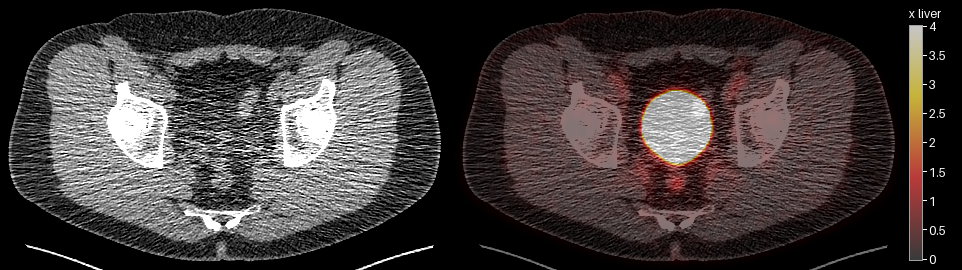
[18F]FDG PET/CT, axial view; CT on the left, PET fused with CT on the right.
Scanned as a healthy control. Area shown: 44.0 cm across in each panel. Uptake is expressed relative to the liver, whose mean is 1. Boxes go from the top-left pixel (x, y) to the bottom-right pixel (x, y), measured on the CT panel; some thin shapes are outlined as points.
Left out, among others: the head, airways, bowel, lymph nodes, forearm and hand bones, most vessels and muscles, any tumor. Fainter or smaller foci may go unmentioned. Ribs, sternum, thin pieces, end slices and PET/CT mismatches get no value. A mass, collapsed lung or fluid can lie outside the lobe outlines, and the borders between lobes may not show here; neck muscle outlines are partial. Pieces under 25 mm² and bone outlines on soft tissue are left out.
The slice passes through the pelvis.
The left external iliac artery is at (278, 70) to (291, 80). Right external iliac artery: (155, 73) to (165, 82). Left external iliac vein at (266, 78) to (282, 102). The right external iliac vein is at (163, 81) to (176, 98). Left gluteus maximus, outline (389, 150) (384, 180) (365, 202) (277, 237) (254, 237) (245, 231) (246, 221) (261, 215) (278, 201) (311, 184) (341, 178), mean uptake 0.2 times the liver's. Right gluteus maximus outline (55, 146) (62, 147) (94, 169) (124, 176) (148, 192) (170, 201) (193, 224) (196, 232) (188, 239) (174, 239) (75, 199) (58, 179): mean uptake 0.2 times the liver's. Left gluteus medius, (329, 64) to (394, 172), mean uptake 0.2 times the liver's. The right gluteus medius is at (48, 63) to (99, 163), mean uptake 0.2 times the liver's. Left gluteus minimus, (325, 73) to (354, 160), mean uptake 0.3 times the liver's. Right gluteus minimus (88, 75) to (122, 157): mean uptake 0.2 times the liver's. Left iliopsoas, (285, 49) to (336, 95), mean uptake 0.2 times the liver's. Right iliopsoas, (115, 50) to (164, 100), mean uptake 0.2 times the liver's. Left ilium and acetabulum, (280, 78) to (336, 166), mean uptake 0.3 times the liver's. The right ilium and acetabulum are at (108, 83) to (167, 168), mean uptake 0.3 times the liver's. The sacrum is at (185, 206) to (259, 229), mean uptake 0.3 times the liver's.
There is also increased uptake at (187, 90) to (258, 165) (peak above 4 times the liver's mean, the top of the scale).